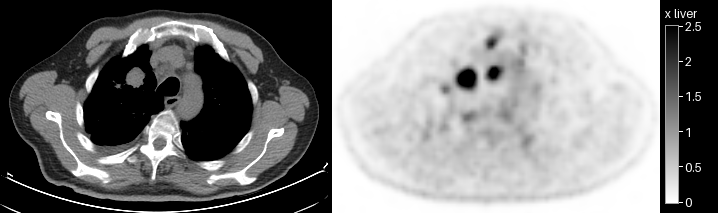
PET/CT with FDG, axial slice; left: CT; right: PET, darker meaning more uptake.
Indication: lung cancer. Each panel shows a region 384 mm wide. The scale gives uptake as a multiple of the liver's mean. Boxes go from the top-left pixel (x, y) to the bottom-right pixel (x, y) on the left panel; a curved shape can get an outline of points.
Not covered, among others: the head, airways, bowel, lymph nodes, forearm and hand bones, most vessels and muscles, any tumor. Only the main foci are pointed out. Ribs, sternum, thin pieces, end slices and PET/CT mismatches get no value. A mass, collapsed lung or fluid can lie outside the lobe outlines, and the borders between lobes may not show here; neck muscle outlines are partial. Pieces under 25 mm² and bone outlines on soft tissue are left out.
Chest.
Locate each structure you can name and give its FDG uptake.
The left lower lobe is at (181, 125) to (230, 160), mean uptake 0.5 times the liver's. Right lower lobe at (85, 119) to (89, 132) and (85, 105) to (88, 113) and (93, 139) to (101, 145). Left upper lobe, (181, 46) to (251, 148), mean uptake 0.3 times the liver's. Right upper lobe, (84, 46) to (162, 145), mean uptake 0.5 times the liver's. The aorta is at (179, 78) to (202, 118). The left deep back muscles are at (160, 156) to (183, 174), mean uptake 0.6 times the liver's. The right deep back muscles are at (129, 155) to (151, 175), mean uptake 0.5 times the liver's. The left scapula is at outline (278, 128) (283, 129) (282, 133) (267, 142) (262, 155) (247, 170) (255, 178) (253, 181) (241, 183) (231, 176) (208, 181) (212, 174) (236, 172) (255, 160) (263, 151) (269, 131). Right scapula at outline (48, 111) (61, 116) (62, 136) (74, 154) (83, 163) (106, 171) (109, 174) (107, 179) (90, 173) (76, 175) (72, 172) (77, 164) (76, 159) (64, 145) (59, 125) (47, 117). The sternum is at (149, 21) to (199, 40). Vertebrae (parts of three levels) (154, 110) to (178, 133) and outline (153, 124) (166, 126) (171, 143) (183, 157) (166, 155) (156, 165) (152, 178) (152, 161) (141, 147) (148, 144) (149, 130) and (128, 157) to (133, 161): mean uptake 0.8 times the liver's. The right ribs are at (123, 36) to (135, 56) and (86, 71) to (97, 91) and (77, 105) to (82, 124) and (79, 134) to (92, 150) and outline (136, 146) (137, 147) (120, 162) (102, 161) (103, 159) (123, 153). Left ribs: (213, 35) to (228, 60) and (248, 83) to (257, 102) and (174, 132) to (179, 144) and (236, 134) to (250, 152) and (200, 161) to (221, 169).
A focus of increased uptake lies in the right lung field, in or next to the right upper lobe, at (123, 67) to (144, 89); peak over 2.5 x liver, where the scale ends. Focal uptake in the chest, near the midline, next to the right upper lobe, at (154, 65) to (170, 80): peak over 2.5 x liver, where the scale ends. Focal uptake in the chest, near the midline, next to the sternum, at (155, 38) to (164, 48): peak uptake 2.2 times the liver's mean.